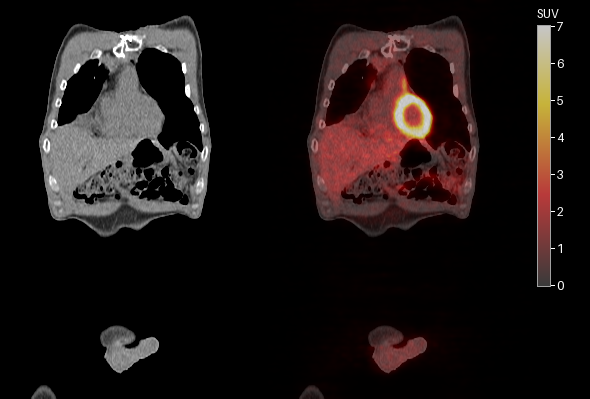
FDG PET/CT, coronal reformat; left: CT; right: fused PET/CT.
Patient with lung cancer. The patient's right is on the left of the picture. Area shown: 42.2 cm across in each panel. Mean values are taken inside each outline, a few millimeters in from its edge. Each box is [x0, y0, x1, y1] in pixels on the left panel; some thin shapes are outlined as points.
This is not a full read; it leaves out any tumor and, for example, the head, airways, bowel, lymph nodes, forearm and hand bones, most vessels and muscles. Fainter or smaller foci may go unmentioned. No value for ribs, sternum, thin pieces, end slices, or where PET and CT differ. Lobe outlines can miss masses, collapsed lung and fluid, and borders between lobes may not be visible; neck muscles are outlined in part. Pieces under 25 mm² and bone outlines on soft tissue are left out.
The plane lies in the front part of the trunk.
Liver, [51, 124, 139, 199], SUVmean 1.8. Left lower lobe: outline 177,137 178,139 179,137 180,139 181,137 187,137 188,139 200,139 201,149 187,139 176,139 167,147 161,143 166,140 176,139. Right middle lobe, [58, 79, 100, 125], SUVmean 0.3. The left upper lobe is at [136, 49, 200, 141], SUVmean 0.3. Right upper lobe, [73, 60, 107, 87], SUVmean 0.4. The stomach is at [110, 140, 168, 171], SUVmean 0.7. The myocardium is at outline 138,94 154,97 163,111 164,123 156,136 138,134 127,121 127,107 131,99, above SUV 7, the top of the scale. The left ventricle is at [135, 99, 159, 132], SUVmean 3.4. Right ventricle [102, 75, 139, 136]: SUVmean 1.5. Pulmonary artery: [122, 69, 136, 80]. Sternum at [113, 32, 140, 59]. Right ribs: [91, 51, 98, 57] and [74, 64, 79, 72] and [61, 81, 65, 89] and [56, 99, 61, 106] and [51, 120, 56, 128] and [44, 140, 48, 151] and [49, 176, 53, 183]. Left ribs at [157, 47, 165, 51] and [182, 64, 184, 72] and [185, 86, 189, 96] and [194, 107, 197, 113] and [199, 124, 203, 132] and [202, 148, 206, 160] and [198, 180, 201, 183].